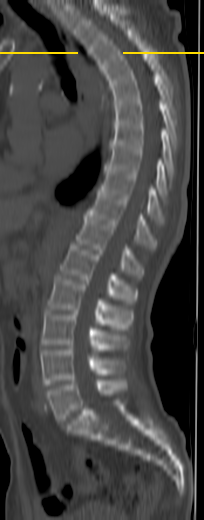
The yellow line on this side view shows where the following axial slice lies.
The line runs through the body of T4.
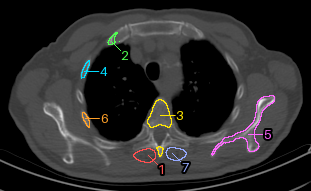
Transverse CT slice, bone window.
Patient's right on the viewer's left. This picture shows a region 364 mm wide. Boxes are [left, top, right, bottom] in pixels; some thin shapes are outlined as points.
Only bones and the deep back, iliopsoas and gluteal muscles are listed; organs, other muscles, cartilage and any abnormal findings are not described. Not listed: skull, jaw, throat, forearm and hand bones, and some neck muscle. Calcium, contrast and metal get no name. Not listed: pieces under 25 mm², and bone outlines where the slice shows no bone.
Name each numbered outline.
1: right deep back muscles
2: right 1st rib
3: T4 vertebra
4: right 2nd rib
5: left scapula
6: right 4th rib
7: left deep back muscles
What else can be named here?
Part of T5: [133, 130, 157, 150] and [161, 134, 187, 147]
Left 1st rib: [193, 27, 203, 38]
Left 2nd rib: [226, 55, 238, 72]
Left 3rd rib: [237, 86, 242, 98]
Left 4th rib: [231, 107, 238, 122]
Left 5th rib: [196, 131, 226, 143] and [171, 125, 189, 140]
Right 3rd rib: [77, 91, 83, 104]
Right 5th rib: [94, 137, 119, 148] and [139, 125, 147, 137]
Sternum: [131, 20, 181, 36]
Right scapula: outline 49,100 54,100 62,107 69,127 103,151 108,162 97,149 81,142 72,146 72,162 63,160 65,145 56,122 43,111 44,102